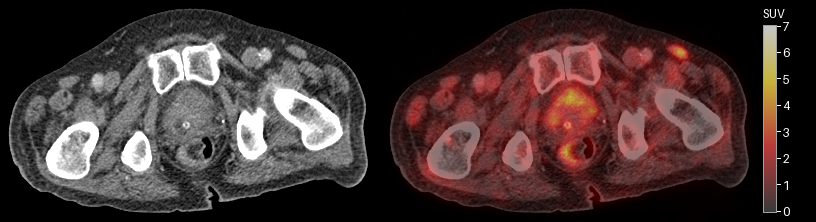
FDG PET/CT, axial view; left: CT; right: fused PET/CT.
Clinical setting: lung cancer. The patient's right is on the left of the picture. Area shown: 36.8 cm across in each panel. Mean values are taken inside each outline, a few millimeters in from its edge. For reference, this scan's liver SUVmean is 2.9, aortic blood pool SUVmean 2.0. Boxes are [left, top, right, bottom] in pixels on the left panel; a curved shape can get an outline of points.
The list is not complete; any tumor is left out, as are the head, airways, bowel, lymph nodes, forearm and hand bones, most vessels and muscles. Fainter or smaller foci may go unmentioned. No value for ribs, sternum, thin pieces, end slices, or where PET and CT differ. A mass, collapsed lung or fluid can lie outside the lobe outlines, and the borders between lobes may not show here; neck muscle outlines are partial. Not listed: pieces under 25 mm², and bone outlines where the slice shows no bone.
Pelvic level.
Outlined structures:
Urinary bladder: [162, 84, 216, 126]; peak SUV 4.8 in this picture
Left femoral artery: [259, 49, 270, 61]
Right femoral artery: [93, 75, 103, 86]
Left femoral vein: [242, 47, 258, 66]; SUVmean about 1.6, below the liver
Right femoral vein: [105, 73, 118, 86]
Left gluteus maximus: [228, 150, 347, 183]; SUVmean about 0.9
Right gluteus maximus: [74, 175, 176, 198]; SUVmean about 0.8
Left iliopsoas: [279, 61, 301, 86]; SUVmean about 1.9
Right iliopsoas: [74, 98, 93, 118]; SUVmean about 1.6
Left pubic bone: [182, 44, 219, 84]; SUVmean about 1.5
Left ischium: [237, 110, 266, 158]; SUVmean about 1.2
Right pubic bone: [148, 49, 183, 94]; SUVmean about 1.5
Right ischium: [120, 132, 150, 171]; SUVmean about 1.2
Left femur: [264, 82, 342, 150]; SUVmean about 0.5
Right femur: [46, 120, 98, 179]; SUVmean about 0.6
Increased uptake in or close to the urinary bladder lies at [187, 94, 192, 101]; peak SUV 4.8 in this picture.